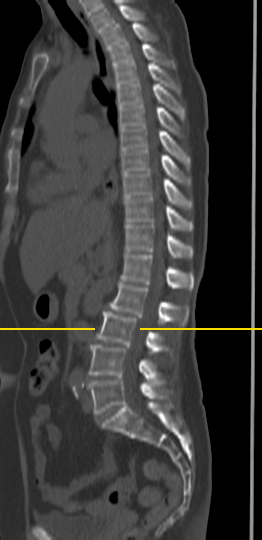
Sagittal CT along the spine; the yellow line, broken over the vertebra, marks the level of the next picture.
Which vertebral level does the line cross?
The line runs through the body of L3.
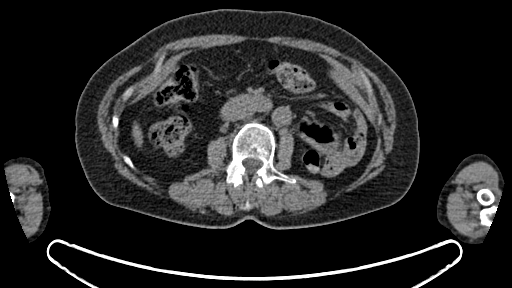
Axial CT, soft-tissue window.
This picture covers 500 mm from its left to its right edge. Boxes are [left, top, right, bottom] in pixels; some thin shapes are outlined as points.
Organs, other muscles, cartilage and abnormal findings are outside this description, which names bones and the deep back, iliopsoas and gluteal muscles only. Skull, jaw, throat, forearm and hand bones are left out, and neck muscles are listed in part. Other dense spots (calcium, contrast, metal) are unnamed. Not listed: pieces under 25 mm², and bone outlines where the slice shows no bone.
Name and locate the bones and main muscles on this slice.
| Structure | Location |
|---|---|
| part of L2 | [235, 175, 240, 185] |
| L3 vertebra | [226, 124, 294, 182] |
| right 11th rib | [114, 118, 117, 125] |
| right 12th rib | [124, 157, 131, 165] |
| left deep back muscles | [257, 183, 319, 214] |
| right deep back muscles | [175, 180, 242, 213] |
| left psoas | [278, 130, 291, 168] |
| right psoas | [208, 137, 225, 166] |